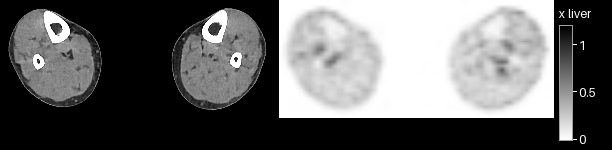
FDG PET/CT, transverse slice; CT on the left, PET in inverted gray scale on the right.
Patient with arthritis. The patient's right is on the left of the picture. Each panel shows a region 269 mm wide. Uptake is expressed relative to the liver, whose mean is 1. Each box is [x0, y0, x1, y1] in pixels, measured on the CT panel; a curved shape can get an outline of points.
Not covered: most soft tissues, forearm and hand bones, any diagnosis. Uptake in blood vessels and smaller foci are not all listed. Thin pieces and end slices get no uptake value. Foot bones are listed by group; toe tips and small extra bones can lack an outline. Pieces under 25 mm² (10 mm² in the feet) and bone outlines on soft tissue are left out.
The slice passes through the lower legs.
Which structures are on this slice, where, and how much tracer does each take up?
Left fibula: [230, 51, 241, 67]. Right fibula at [33, 52, 44, 68]. The left tibia is at [202, 9, 227, 42], mean uptake 0.1 times the liver's. Right tibia, [44, 9, 69, 42], mean uptake 0.1 times the liver's.